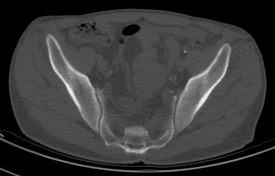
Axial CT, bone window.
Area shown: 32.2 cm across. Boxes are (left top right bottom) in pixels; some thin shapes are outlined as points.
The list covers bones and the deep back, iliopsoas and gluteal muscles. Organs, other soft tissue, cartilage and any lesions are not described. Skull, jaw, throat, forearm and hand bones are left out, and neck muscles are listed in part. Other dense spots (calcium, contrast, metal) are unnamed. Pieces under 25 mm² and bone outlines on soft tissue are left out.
Pelvic level.
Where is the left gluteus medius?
Outline 247,51 254,56 258,75 258,86 252,98 236,110 201,119 216,99 241,79.
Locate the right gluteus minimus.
Outline 36,36 41,40 46,59 62,83 64,92 54,87 37,67 33,49 33,39.
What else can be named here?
Left iliopsoas: outline 224,33 230,35 229,40 219,47 201,71 192,73 184,61 186,54 193,50 206,49
Right ilium: outline 47,34 56,40 65,58 88,78 94,89 100,110 97,127 92,128 83,119 64,83 55,73 48,55
Left ilium: outline 225,44 230,46 230,54 223,77 191,121 183,128 177,128 175,109 180,94 189,79 203,71
Sacrum: outline 97,91 103,97 108,128 120,140 124,137 125,129 130,127 143,128 152,141 159,139 165,133 175,98 172,136 164,145 151,147 143,153 127,152 120,146 106,145 100,134 102,108
Left gluteus maximus: outline 236,114 242,115 240,123 217,141 177,153 167,150 171,142
Left gluteus minimus: outline 238,48 246,50 238,77 224,91 214,94 214,88 228,72 233,54
Right gluteus medius: outline 25,42 31,45 32,63 36,72 75,109 74,114 64,114 36,103 23,94 16,67 20,47
Right iliopsoas: outline 51,28 71,48 89,48 93,51 95,58 86,72 77,70 69,62 50,31
Right gluteus maximus: outline 29,103 95,134 101,141 103,150 96,151 52,134 31,116 27,108